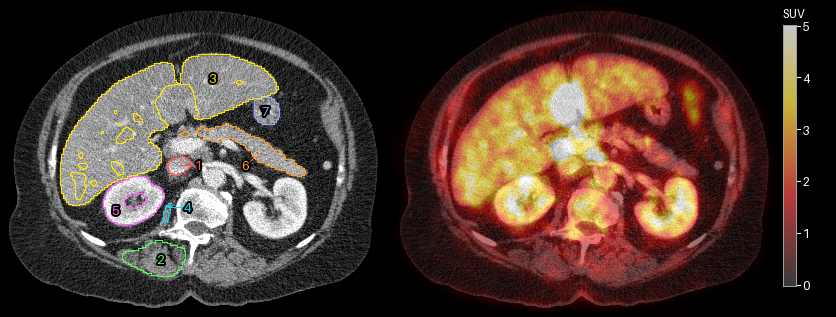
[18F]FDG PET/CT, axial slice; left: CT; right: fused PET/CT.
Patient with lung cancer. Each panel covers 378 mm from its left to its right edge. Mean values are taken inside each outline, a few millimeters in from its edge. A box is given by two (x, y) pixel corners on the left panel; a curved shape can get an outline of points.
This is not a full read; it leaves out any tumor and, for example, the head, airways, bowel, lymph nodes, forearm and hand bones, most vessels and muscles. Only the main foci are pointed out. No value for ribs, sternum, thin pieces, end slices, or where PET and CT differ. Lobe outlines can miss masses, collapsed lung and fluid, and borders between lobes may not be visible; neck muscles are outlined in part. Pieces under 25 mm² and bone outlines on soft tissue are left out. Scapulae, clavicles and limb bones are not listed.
Abdominal level.
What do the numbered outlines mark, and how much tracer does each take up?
1: inferior vena cava
2: right deep back muscles, SUVmean 0.9
3: liver, SUVmean 2.8
4: right psoas
5: right kidney, SUVmean 3.9
6: pancreas, SUVmean 1.8
7: stomach, SUVmean 1.9
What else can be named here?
Left kidney: (243, 177)-(305, 238); SUVmean 3.8
Aorta: (203, 168)-(225, 185); SUVmean 2.5
Portal and splenic vein: (171, 137)-(204, 153) and (222, 139)-(237, 150); no mean, as the focus overlaps it
Left deep back muscles: (198, 247)-(262, 284); SUVmean 1.1
Vertebrae (parts of two levels): outline (188, 190) (210, 193) (225, 206) (227, 214) (224, 222) (214, 227) (196, 219) (182, 225) (192, 236) (210, 236) (207, 241) (197, 243) (191, 261) (191, 242) (188, 239) (160, 233) (177, 224) (177, 202) and (223, 193)-(231, 199); SUVmean 3.1 outside the focus
Right ribs: (49, 146)-(54, 181) and (81, 231)-(104, 244)
Left ribs: (337, 177)-(342, 184) and (297, 234)-(314, 246)
On PET there is increased uptake at (259, 217)-(271, 227), (275, 216)-(281, 222) and (283, 187)-(299, 212), in or next to the left kidney (brightest of these: peak above SUV 5, the top of the scale). Increased uptake in or close to the right kidney lies at (114, 191)-(131, 217), (128, 175)-(142, 198) and (146, 197)-(155, 206); brightest of these: peak above SUV 5, the top of the scale.
A focus of increased uptake lies at the edge of the portal and splenic vein, at (159, 136)-(182, 161); peak above SUV 5, the top of the scale. A focus of increased uptake lies in the spine, at (185, 201)-(195, 208); peak SUV 4.7 in this picture.
There is also increased uptake at (157, 81)-(195, 139), (194, 145)-(214, 162), (76, 177)-(82, 195) and (114, 165)-(121, 172) (brightest of these: peak above SUV 5, the top of the scale).